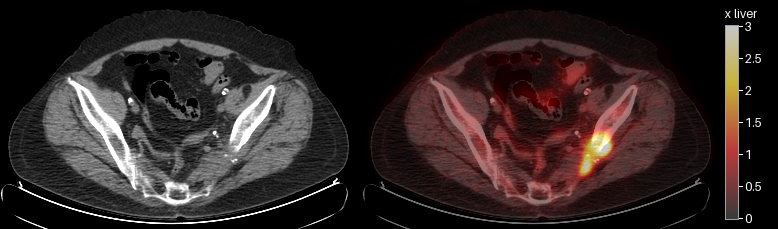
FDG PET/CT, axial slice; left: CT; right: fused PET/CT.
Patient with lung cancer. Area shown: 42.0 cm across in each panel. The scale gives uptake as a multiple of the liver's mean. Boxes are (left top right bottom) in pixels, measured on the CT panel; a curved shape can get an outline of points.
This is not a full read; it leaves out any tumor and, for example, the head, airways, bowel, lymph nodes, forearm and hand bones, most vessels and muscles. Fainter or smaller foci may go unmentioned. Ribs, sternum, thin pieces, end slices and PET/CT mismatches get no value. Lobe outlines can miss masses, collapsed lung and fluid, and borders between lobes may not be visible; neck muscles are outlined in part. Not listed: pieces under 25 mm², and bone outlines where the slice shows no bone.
The slice passes through the pelvis.
On this slice:
Left iliac artery: (222 89 227 94)
Right iliac artery: (129 98 133 104)
Left iliac vein: (217 103 224 112)
Right iliac vein: (131 103 138 113)
Left gluteus maximus: outline 288,146 297,147 297,152 284,167 247,181 224,194 213,194 216,186 236,174 252,158; about 0.3 x liver
Right gluteus maximus: outline 68,149 78,150 104,165 136,189 142,200 137,201 116,192 70,167 60,155; about 0.3 x liver
Left gluteus medius: (253 92 308 151); about 0.3 x liver
Right gluteus medius: outline 55,94 61,94 65,98 79,128 109,155 109,159 83,147 56,143 48,137 45,113 49,99; about 0.3 x liver
Left gluteus minimus: outline 282,88 290,89 291,95 276,118 255,136 254,130 269,113 276,93; about 0.3 x liver
Right gluteus minimus: outline 65,88 73,92 84,114 101,136 101,142 80,123 63,92
Left iliopsoas muscle: outline 272,75 276,75 276,79 240,112 234,113 227,109 225,97 231,90 238,89 247,95 254,83; about 0.3 x liver
Right iliopsoas muscle: (80 80 125 121); about 0.3 x liver
Left iliac bone: outline 271,85 275,89 266,115 246,141 234,151 230,138 236,120; about 0.7 x liver outside the focus
Right iliac bone: outline 69,78 85,88 118,126 134,166 132,183 119,168 101,133 86,116 76,90 67,81; about 0.6 x liver
Sacrum: outline 136,167 150,180 151,188 158,195 166,191 167,182 185,184 190,193 200,192 209,186 211,188 207,195 193,197 185,202 169,203 152,195 144,195 142,188 134,182; about 0.6 x liver
Focal uptake at the edge of the left iliac bone, at (219 135 249 172): peak above the display maximum of 3 x liver.